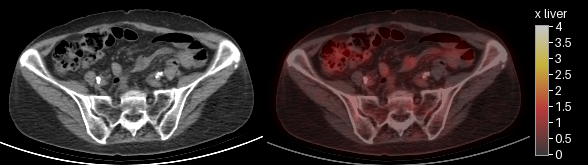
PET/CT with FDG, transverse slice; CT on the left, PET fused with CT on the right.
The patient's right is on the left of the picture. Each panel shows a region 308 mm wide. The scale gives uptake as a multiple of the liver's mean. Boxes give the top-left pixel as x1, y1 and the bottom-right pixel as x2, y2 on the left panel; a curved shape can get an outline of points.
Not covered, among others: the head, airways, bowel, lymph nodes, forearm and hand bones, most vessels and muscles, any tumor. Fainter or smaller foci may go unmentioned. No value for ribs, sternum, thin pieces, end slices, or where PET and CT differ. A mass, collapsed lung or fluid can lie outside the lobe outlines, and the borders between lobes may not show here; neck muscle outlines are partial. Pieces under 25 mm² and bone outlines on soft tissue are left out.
The slice passes through the pelvis.
Left iliac artery at x1=155 y1=72 x2=162 y2=78. Right iliac artery at x1=96 y1=77 x2=103 y2=83. The left iliac vein is at x1=147 y1=76 x2=161 y2=86. The right iliac vein is at x1=95 y1=83 x2=102 y2=88. Left deep back muscles: x1=138 y1=127 x2=155 y2=141. The right deep back muscles are at x1=110 y1=129 x2=129 y2=142. Left gluteus maximus: x1=179 y1=110 x2=200 y2=130. Right gluteus maximus at outline 58,114 80,126 87,138 82,138 67,128 57,118. Left gluteus medius, outline 228,66 232,66 233,70 224,84 194,111 184,116 184,108 192,93, mean uptake 0.2 times the liver's. Right gluteus medius, outline 26,70 68,99 79,111 82,121 76,121 42,97 24,76, mean uptake 0.3 times the liver's. The left iliopsoas is at x1=164 y1=65 x2=202 y2=86. The right iliacus is at x1=61 y1=82 x2=87 y2=94. Right psoas at x1=85 y1=72 x2=95 y2=85. The left ilium is at outline 225,40 237,49 237,62 203,78 193,87 185,98 176,127 167,138 162,139 158,127 174,105 174,90 185,87 204,75 215,63 220,44, mean uptake 0.4 times the liver's. Right ilium, outline 30,49 37,52 43,68 54,80 78,94 90,96 91,113 101,120 108,131 104,143 96,141 87,132 81,111 68,93 22,65 20,58, mean uptake 0.4 times the liver's. Sacrum x1=91 y1=90 x2=174 y2=135: mean uptake 0.5 times the liver's.